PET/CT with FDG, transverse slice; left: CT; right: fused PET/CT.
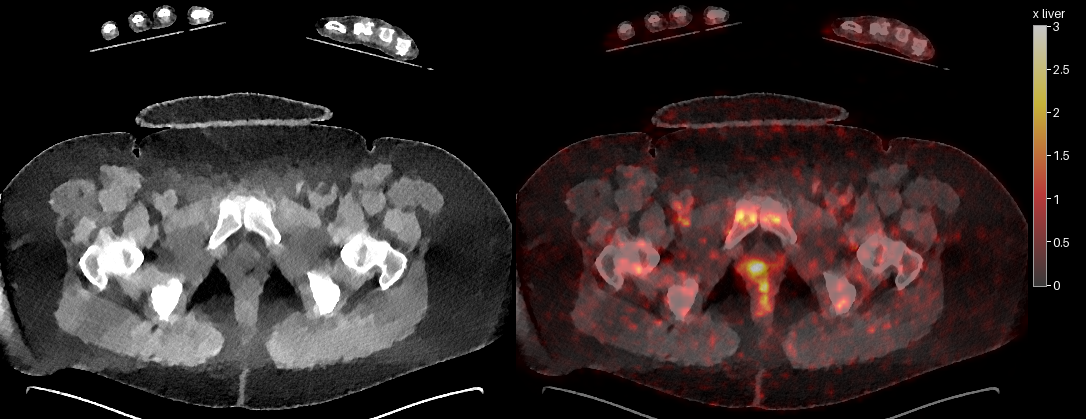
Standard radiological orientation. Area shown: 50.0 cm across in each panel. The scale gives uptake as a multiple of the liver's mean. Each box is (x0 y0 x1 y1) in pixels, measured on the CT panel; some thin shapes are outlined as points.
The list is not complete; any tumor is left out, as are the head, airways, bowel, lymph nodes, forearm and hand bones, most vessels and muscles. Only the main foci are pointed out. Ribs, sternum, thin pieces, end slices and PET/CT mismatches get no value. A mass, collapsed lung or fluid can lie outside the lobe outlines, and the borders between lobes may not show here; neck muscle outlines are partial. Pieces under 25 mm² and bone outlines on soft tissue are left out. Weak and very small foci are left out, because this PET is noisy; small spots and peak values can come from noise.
Pelvis.
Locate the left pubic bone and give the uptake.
At (244 197 280 248); mean uptake 0.9 times the liver's.
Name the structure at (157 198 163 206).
Right femoral artery.
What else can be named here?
Left femur: (342 233 406 288); mean uptake 0.4 times the liver's
Left gluteus maximus: (271 273 424 366); mean uptake 0.2 times the liver's
Right ischium: (152 280 182 320); mean uptake 0.5 times the liver's
Right iliopsoas: (126 205 150 238); mean uptake 0.3 times the liver's
Right pubic bone: (209 197 240 252); mean uptake 1.1 times the liver's
Left femoral vein: (311 196 322 207)
Right femoral vein: (164 201 171 207)
Left iliopsoas: (337 196 368 230); mean uptake 0.3 times the liver's
Right femur: (80 238 142 288); mean uptake 0.5 times the liver's
Left ischium: (308 272 340 314); mean uptake 0.6 times the liver's
Left femoral artery: (326 196 331 203)
Right gluteus maximus: (66 284 219 363); mean uptake 0.2 times the liver's
There is also increased uptake at (232 262 248 275) (peak above 3 times the liver's mean, the top of the scale).